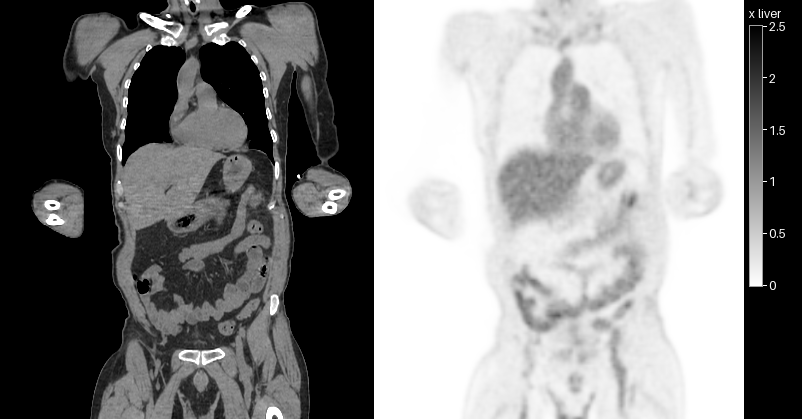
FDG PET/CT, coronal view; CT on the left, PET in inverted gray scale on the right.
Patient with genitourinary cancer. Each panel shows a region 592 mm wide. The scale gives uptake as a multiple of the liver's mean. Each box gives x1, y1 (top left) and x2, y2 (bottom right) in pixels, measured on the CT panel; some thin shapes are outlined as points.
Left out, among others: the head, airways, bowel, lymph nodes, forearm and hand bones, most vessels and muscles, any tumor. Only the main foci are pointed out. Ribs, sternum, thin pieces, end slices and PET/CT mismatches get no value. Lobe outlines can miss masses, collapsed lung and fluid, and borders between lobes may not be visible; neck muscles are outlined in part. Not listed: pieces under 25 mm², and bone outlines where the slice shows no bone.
The plane lies in the front part of the trunk.
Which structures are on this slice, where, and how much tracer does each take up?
Outlined structures:
- Liver: x1=122 y1=145 x2=223 y2=229; mean uptake on this slice 1.0 times the whole liver's mean
- Left lower lobe: x1=250 y1=126 x2=272 y2=162; mean uptake 0.1 times the liver's
- Right lower lobe: outline 136,136 151,136 161,143 149,143 136,148 122,163 122,149 126,144 126,139 135,138
- Right middle lobe: x1=126 y1=101 x2=173 y2=143; mean uptake 0.1 times the liver's
- Left upper lobe: x1=199 y1=42 x2=266 y2=140; mean uptake 0.1 times the liver's
- Right upper lobe: x1=128 y1=47 x2=184 y2=103; mean uptake 0.1 times the liver's
- Stomach: x1=167 y1=198 x2=227 y2=233 and x1=222 y1=155 x2=250 y2=192; mean uptake 0.6 times the liver's
- Myocardium: outline 217,107 235,108 242,114 248,127 248,132 241,146 235,148 222,147 210,134 208,117; mean uptake 0.6 times the liver's
- Right atrium: x1=167 y1=98 x2=185 y2=134; mean uptake 0.7 times the liver's
- Left ventricle: x1=217 y1=111 x2=243 y2=144; mean uptake 0.8 times the liver's
- Right ventricle: x1=177 y1=97 x2=221 y2=150; mean uptake 0.8 times the liver's
- Aorta: x1=177 y1=62 x2=198 y2=99; mean uptake 1.0 times the liver's
- Left external iliac or femoral artery: x1=238 y1=327 x2=244 y2=336
- Right femoral artery: x1=151 y1=343 x2=155 y2=355
- Left external iliac or femoral vein: x1=235 y1=334 x2=243 y2=361; mean uptake 0.8 times the liver's
- Pulmonary artery: x1=195 y1=81 x2=215 y2=97; mean uptake 0.9 times the liver's
- Left iliopsoas: x1=246 y1=302 x2=269 y2=364; mean uptake 0.2 times the liver's
- Left pubic bone: x1=202 y1=349 x2=225 y2=365; mean uptake 0.6 times the liver's
- Left ilium: x1=270 y1=293 x2=278 y2=314; mean uptake 0.5 times the liver's
- Right pubic bone: x1=179 y1=350 x2=199 y2=364; mean uptake 0.6 times the liver's
- Left clavicle: x1=205 y1=22 x2=226 y2=36 and x1=237 y1=6 x2=250 y2=17; mean uptake 0.4 times the liver's
- Right clavicle: x1=140 y1=13 x2=182 y2=37; mean uptake 0.4 times the liver's
- Left femur: x1=266 y1=406 x2=282 y2=418; mean uptake 0.1 times the liver's
- Right ribs: x1=161 y1=37 x2=168 y2=44 and x1=146 y1=44 x2=150 y2=50 and x1=134 y1=63 x2=138 y2=69 and x1=125 y1=79 x2=129 y2=87 and x1=123 y1=97 x2=127 y2=106 and x1=120 y1=119 x2=125 y2=128 and x1=117 y1=145 x2=120 y2=159
- Left ribs: x1=215 y1=34 x2=230 y2=44 and x1=238 y1=40 x2=245 y2=46 and x1=252 y1=56 x2=256 y2=62 and x1=261 y1=72 x2=265 y2=80 and x1=263 y1=88 x2=267 y2=96 and x1=266 y1=107 x2=271 y2=118 and x1=271 y1=130 x2=276 y2=141 and x1=275 y1=161 x2=278 y2=176